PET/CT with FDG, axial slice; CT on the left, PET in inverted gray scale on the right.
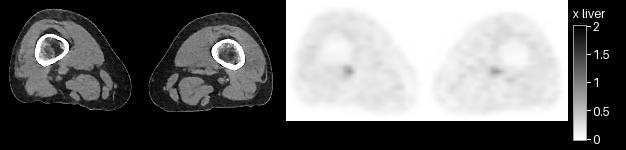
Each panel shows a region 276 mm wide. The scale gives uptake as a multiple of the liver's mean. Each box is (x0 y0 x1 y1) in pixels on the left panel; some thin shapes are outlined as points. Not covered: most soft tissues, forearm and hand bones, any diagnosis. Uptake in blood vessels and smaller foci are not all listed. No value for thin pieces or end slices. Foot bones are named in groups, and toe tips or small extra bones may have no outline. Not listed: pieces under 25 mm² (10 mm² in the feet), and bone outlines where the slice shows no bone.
Thigh level.
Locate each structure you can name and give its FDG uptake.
Outlined structures:
Left femur: (212 38 245 69); mean uptake 0.1 times the liver's
Right femur: (35 32 68 65); mean uptake 0.1 times the liver's